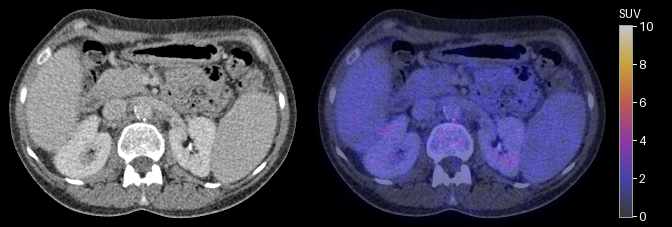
FDG PET/CT, transverse slice; CT on the left, PET fused with CT on the right.
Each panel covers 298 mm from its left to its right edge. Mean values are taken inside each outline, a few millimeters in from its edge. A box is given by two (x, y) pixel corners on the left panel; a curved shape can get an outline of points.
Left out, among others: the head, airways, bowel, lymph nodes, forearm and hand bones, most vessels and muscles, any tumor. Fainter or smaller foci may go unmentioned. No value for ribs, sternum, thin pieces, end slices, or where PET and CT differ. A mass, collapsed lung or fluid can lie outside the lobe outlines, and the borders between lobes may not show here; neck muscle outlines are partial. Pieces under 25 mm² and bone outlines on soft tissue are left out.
Abdomen.
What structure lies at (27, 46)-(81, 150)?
Liver, mean SUV 1.9.
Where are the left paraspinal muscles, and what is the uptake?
At (151, 177)-(209, 207); mean SUV 0.6.
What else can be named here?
Right psoas muscle: (108, 146)-(116, 168)
IVC: (102, 99)-(126, 119); mean SUV 1.9
Left ribs: (279, 92)-(284, 107) and (254, 162)-(266, 173) and (205, 183)-(219, 187)
Stomach with its contents: (124, 43)-(219, 64); mean SUV 0.7
Right paraspinal muscles: (76, 182)-(138, 205); mean SUV 0.6
Right kidney: (54, 115)-(110, 178); mean SUV 2.0
Aorta: (134, 100)-(152, 119); mean SUV 2.2
Right ribs: (39, 49)-(49, 62) and (22, 88)-(26, 101) and (27, 148)-(36, 158) and (65, 179)-(81, 182)
Spleen: (211, 92)-(276, 182); mean SUV 1.8
Vertebrae (parts of two levels): (119, 123)-(163, 185) and (153, 165)-(161, 184) and (130, 172)-(139, 184) and (144, 172)-(155, 184); mean SUV 2.2
Pancreas: (102, 66)-(146, 96); mean SUV 1.7
Left kidney: (168, 117)-(215, 176); mean SUV 2.1
Left psoas muscle: (167, 146)-(173, 161)